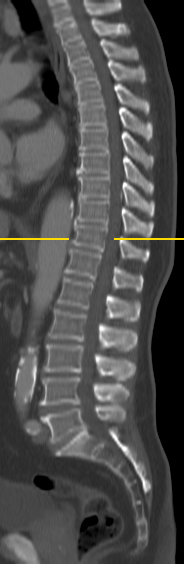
Sagittal CT along the spine; the yellow line, broken over the vertebra, marks the level of the next picture.
The slice is at T11.
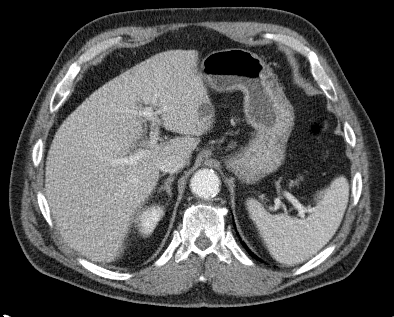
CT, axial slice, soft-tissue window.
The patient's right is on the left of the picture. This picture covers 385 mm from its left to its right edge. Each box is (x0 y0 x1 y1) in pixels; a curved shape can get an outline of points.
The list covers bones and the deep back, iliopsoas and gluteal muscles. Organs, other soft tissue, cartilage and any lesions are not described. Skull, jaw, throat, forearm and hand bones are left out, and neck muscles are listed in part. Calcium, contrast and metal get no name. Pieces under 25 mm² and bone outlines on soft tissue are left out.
[{"structure": "T11", "location": "(175 205 229 263)"}, {"structure": "left rib 7", "location": "(321 86 336 99)"}, {"structure": "left rib 8", "location": "(344 123 354 146)"}, {"structure": "left rib 9", "location": "(352 174 360 204)"}, {"structure": "left rib 10", "location": "(294 248 333 275)"}, {"structure": "left rib 11", "location": "(225 232 251 264)"}, {"structure": "right rib 7", "location": "(50 86 68 110)"}, {"structure": "right rib 8", "location": "(33 140 42 166)"}, {"structure": "right rib 9", "location": "(38 194 51 226)"}, {"structure": "right rib 10", "location": "outline 83,260 103,270 111,271 112,273 131,274 131,276 123,279 109,278 87,269 81,263"}, {"structure": "right rib 11", "location": "(156 233 180 265)"}, {"structure": "left paraspinal muscles", "location": "(207 259 269 292)"}, {"structure": "right paraspinal muscles", "location": "(138 257 197 290)"}]